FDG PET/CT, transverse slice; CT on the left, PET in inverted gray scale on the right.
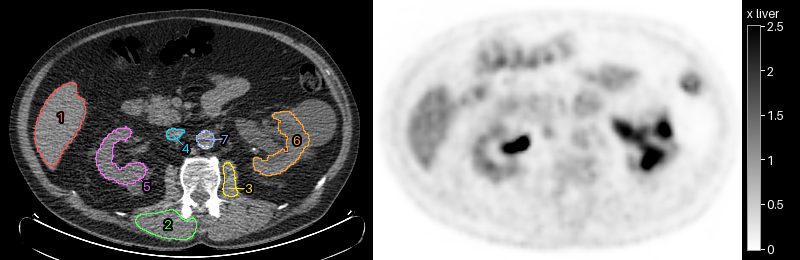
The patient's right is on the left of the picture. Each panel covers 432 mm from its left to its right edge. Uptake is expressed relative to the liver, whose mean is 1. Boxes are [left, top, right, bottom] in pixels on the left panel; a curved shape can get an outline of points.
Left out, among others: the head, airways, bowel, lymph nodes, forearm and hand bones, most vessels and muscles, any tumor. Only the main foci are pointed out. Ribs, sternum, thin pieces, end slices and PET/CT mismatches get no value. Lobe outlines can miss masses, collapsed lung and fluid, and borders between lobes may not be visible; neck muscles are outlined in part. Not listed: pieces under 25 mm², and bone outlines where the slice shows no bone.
Abdominal level.
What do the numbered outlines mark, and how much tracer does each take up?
1: liver, mean uptake on this slice 1.1 times the whole liver's mean
2: right deep back muscles, mean uptake 0.3 times the liver's
3: left psoas, mean uptake 0.3 times the liver's
4: inferior vena cava
5: right kidney, mean uptake 1.1 times the liver's
6: left kidney, mean uptake 2.0 times the liver's
7: aorta, mean uptake 0.8 times the liver's
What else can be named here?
Pancreas: [146, 94, 180, 125]; mean uptake 0.6 times the liver's
Left deep back muscles: [208, 204, 267, 239]; mean uptake 0.3 times the liver's
Right psoas: [165, 170, 178, 199]
Vertebra: [178, 158, 223, 217]; mean uptake 0.7 times the liver's
Right rib: [116, 212, 124, 215]
Left ribs: [316, 179, 324, 188] and [278, 204, 286, 208]
On PET there is increased uptake at [244, 123, 269, 143], [268, 145, 289, 169] and [283, 121, 297, 137], in or next to the left kidney (brightest of these: peak above 2.5 times the liver's mean, the top of the scale). On PET there is increased uptake at [130, 136, 155, 153], in or next to the right kidney (peak above 2.5 times the liver's mean, the top of the scale).